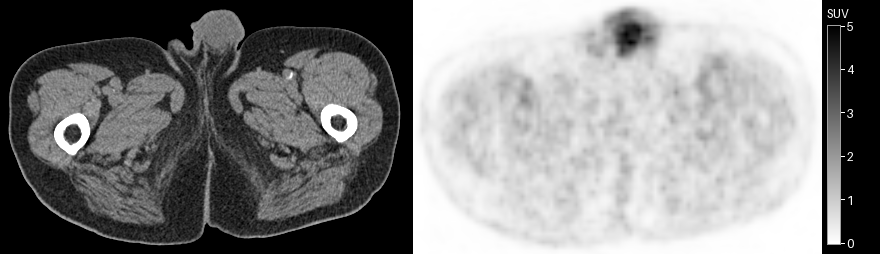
PET/CT with FDG, axial view; left: CT; right: PET, darker meaning more uptake.
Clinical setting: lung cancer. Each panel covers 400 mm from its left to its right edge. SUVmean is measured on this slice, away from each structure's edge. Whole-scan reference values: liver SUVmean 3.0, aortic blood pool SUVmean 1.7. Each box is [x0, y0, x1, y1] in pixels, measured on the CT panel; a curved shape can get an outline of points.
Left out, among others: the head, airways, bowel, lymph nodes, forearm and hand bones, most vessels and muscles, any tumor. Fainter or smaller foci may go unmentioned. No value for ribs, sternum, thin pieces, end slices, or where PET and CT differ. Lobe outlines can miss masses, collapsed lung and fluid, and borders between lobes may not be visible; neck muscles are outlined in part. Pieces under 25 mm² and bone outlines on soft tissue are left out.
Level of the upper thighs, below the pelvic bones.
| Structure | Location | Uptake |
|---|---|---|
| left gluteus maximus | [266, 153, 350, 214] | SUVmean about 0.8 |
| right gluteus maximus | [75, 169, 155, 218] | SUVmean about 0.7 |
| left femur | [321, 104, 357, 141] | SUVmean about 1.0 |
| right femur | [54, 113, 89, 155] | SUVmean about 0.7 |
There is a focus of increased uptake in the region below the hip bones, near the midline (peak over SUV 5, where the scale ends), at [210, 31, 221, 43].